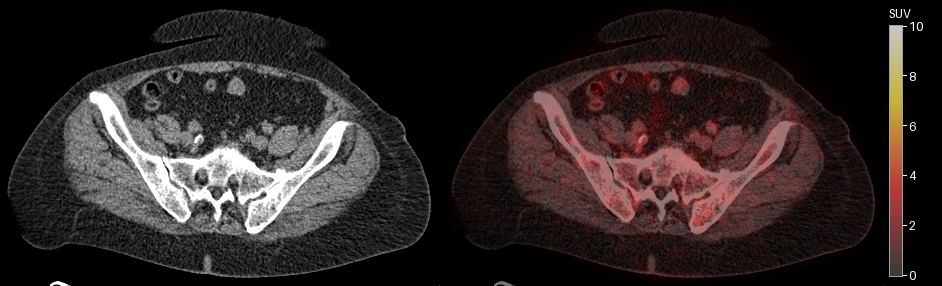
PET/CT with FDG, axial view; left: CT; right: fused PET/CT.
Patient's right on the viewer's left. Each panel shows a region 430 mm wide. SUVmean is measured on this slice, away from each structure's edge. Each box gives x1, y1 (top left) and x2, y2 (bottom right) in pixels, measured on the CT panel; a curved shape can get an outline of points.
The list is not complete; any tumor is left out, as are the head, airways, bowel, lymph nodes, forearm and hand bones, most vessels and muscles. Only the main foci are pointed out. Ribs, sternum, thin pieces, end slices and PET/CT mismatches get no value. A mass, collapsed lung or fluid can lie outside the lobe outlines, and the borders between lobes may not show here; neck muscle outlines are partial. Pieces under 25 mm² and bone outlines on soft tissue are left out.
Pelvis.
On this slice:
Left iliac artery: x1=263 y1=123 x2=273 y2=133
Right iliac artery: x1=188 y1=120 x2=199 y2=132
Left iliac vein: x1=251 y1=136 x2=267 y2=149
Right iliac vein: x1=180 y1=131 x2=193 y2=144
Left deep back muscles: x1=221 y1=207 x2=242 y2=235; SUVmean 0.7
Right deep back muscles: x1=191 y1=205 x2=211 y2=230; SUVmean 0.8
Left gluteus maximus: x1=268 y1=203 x2=342 y2=238; SUVmean 0.8
Right gluteus maximus: outline 75,174 102,180 139,197 162,211 170,226 157,229 87,199 75,189 72,181; SUVmean 0.8
Left gluteus medius: x1=288 y1=137 x2=374 y2=210; SUVmean 0.9
Right gluteus medius: x1=64 y1=116 x2=148 y2=193; SUVmean 1.0
Left gluteus minimus: x1=335 y1=128 x2=356 y2=162; SUVmean 0.9
Right gluteus minimus: outline 89,105 99,110 106,129 110,131 126,158 118,155 104,141 87,109
Left iliopsoas: x1=269 y1=114 x2=337 y2=169; SUVmean 1.1
Right iliopsoas: x1=118 y1=102 x2=180 y2=153; SUVmean 1.0
Left ilium: outline 341,120 348,124 340,133 334,155 300,183 270,223 257,232 248,232 244,224 248,219 249,205 267,196 280,181 283,171 299,170; SUVmean 1.9
Right ilium: outline 94,91 110,97 126,130 146,153 165,159 163,167 168,181 182,194 190,211 187,219 178,221 155,198 132,157 106,126 100,107 91,99; SUVmean 1.8
Sacrum: x1=166 y1=148 x2=280 y2=219; SUVmean 1.7